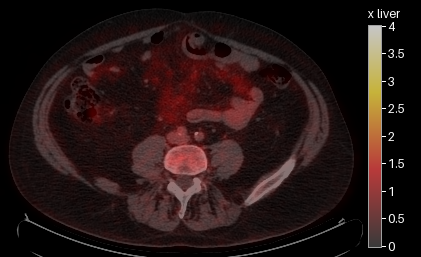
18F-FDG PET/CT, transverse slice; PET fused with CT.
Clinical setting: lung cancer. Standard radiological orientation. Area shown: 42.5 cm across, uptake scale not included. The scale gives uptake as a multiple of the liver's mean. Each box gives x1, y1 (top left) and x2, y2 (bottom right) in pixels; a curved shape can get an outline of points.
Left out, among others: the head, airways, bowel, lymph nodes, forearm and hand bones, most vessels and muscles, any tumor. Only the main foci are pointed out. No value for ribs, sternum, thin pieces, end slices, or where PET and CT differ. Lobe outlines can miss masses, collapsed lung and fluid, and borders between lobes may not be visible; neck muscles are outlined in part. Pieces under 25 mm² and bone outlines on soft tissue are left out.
Level of the iliac crests.
Anatomy and uptake:
Left common iliac artery: x1=194 y1=132 x2=203 y2=141
Right common iliac artery: x1=177 y1=127 x2=186 y2=136
Left common iliac vein: x1=181 y1=137 x2=188 y2=141
Right common iliac vein: x1=168 y1=133 x2=178 y2=141
Left paraspinal muscles: x1=189 y1=194 x2=238 y2=229; about 0.3 x liver
Right paraspinal muscles: x1=128 y1=191 x2=176 y2=228; about 0.3 x liver
Left psoas muscle: x1=212 y1=141 x2=240 y2=177; about 0.3 x liver
Right psoas muscle: x1=134 y1=137 x2=164 y2=178; about 0.3 x liver
Left iliac bone: outline 293,156 295,163 288,175 277,186 246,205 245,201 253,190; about 0.4 x liver
Vertebra: x1=164 y1=145 x2=206 y2=174 and outline 196,182 200,190 189,197 183,215 180,217 181,203 167,187 173,183 185,192; about 1.0 x liver